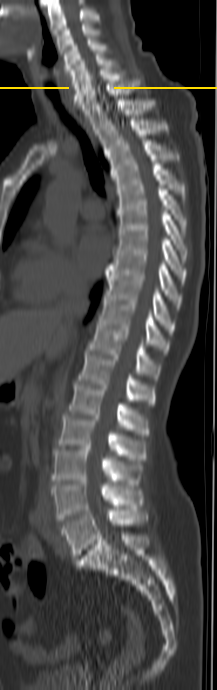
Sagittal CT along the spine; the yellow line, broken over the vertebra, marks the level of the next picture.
The line crosses the C6 vertebral body.
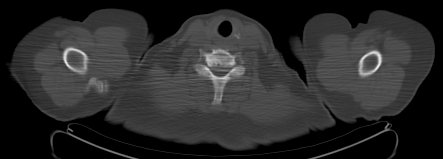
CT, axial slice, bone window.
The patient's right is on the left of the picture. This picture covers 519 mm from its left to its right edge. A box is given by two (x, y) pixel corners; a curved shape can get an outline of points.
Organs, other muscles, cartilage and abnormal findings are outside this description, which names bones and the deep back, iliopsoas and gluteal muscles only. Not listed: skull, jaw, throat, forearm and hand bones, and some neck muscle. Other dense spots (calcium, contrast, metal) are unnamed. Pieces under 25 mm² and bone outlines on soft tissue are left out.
[{"structure": "C6", "location": "(197, 49)-(240, 66)"}, {"structure": "part of C7", "location": "outline (196, 64) (204, 65) (217, 77) (223, 77) (237, 66) (244, 70) (224, 83) (220, 102) (212, 104) (215, 93) (213, 81) (208, 76) (200, 75) (194, 68)"}, {"structure": "left humerus", "location": "(359, 49)-(383, 76)"}, {"structure": "right humerus", "location": "(62, 46)-(88, 74)"}, {"structure": "right scapula", "location": "(89, 79)-(103, 90)"}, {"structure": "left paraspinal muscles (part)", "location": "(225, 83)-(245, 106)"}, {"structure": "right paraspinal muscles (part)", "location": "(188, 79)-(210, 103)"}]